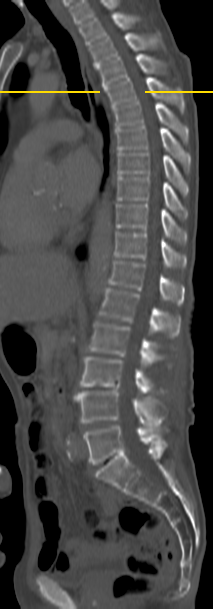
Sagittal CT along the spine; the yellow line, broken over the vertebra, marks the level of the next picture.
The line runs through the body of T5.
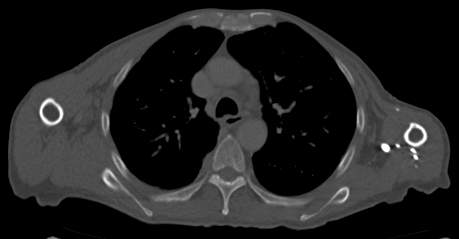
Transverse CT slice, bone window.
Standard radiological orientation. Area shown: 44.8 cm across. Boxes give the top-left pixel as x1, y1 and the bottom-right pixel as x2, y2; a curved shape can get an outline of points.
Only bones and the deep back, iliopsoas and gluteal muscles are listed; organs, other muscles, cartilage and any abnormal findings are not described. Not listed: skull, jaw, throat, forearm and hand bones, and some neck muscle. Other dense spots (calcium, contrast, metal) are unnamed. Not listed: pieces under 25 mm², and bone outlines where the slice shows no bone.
[{"structure": "T5 vertebra", "location": "x1=212 y1=134 x2=244 y2=170 and outline 214,174 223,181 231,182 237,177 242,177 245,181 245,184 232,190 228,196 227,213 223,213 225,201 222,191 209,181"}, {"structure": "left 3rd rib", "location": "x1=335 y1=59 x2=353 y2=84"}, {"structure": "left 4th rib", "location": "x1=357 y1=108 x2=364 y2=132"}, {"structure": "left 5th rib", "location": "x1=337 y1=148 x2=353 y2=175"}, {"structure": "left 6th rib", "location": "outline 248,178 254,186 267,194 273,194 278,198 304,199 305,201 297,204 267,202 250,185"}, {"structure": "right 3rd rib", "location": "x1=114 y1=62 x2=130 y2=86"}, {"structure": "right 4th rib", "location": "x1=101 y1=113 x2=108 y2=135"}, {"structure": "right 5th rib", "location": "x1=112 y1=153 x2=127 y2=178"}, {"structure": "right 6th rib", "location": "outline 200,182 202,182 185,200 155,200 158,196 184,190"}, {"structure": "sternum", "location": "x1=218 y1=13 x2=260 y2=30"}, {"structure": "left humerus", "location": "x1=403 y1=122 x2=427 y2=147"}, {"structure": "right humerus", "location": "x1=39 y1=96 x2=63 y2=125"}, {"structure": "left scapula", "location": "outline 345,185 349,188 349,194 344,201 328,203 317,214 301,219 303,214 317,212 339,188"}, {"structure": "right scapula", "location": "outline 106,166 114,172 127,190 152,212 151,215 148,215 128,193 121,189 113,189 106,184 101,175 101,171"}, {"structure": "left deep back muscles", "location": "x1=231 y1=190 x2=262 y2=215"}, {"structure": "right deep back muscles", "location": "x1=191 y1=188 x2=221 y2=212"}]